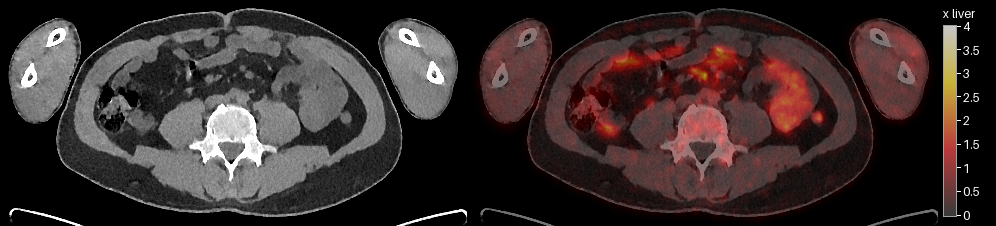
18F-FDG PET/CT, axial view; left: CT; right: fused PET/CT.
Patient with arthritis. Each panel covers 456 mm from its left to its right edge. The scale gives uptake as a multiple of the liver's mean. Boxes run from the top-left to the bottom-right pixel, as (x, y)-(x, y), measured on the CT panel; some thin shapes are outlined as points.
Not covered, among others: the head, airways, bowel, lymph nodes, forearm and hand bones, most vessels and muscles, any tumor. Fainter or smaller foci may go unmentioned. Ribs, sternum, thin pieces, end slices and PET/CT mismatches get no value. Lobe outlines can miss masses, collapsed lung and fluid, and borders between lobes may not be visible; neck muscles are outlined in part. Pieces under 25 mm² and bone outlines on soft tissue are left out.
The slice passes through the abdomen.
The left common iliac artery is at (238, 93)-(247, 103). Right common iliac artery: (228, 88)-(238, 97). Left deep back muscles, (236, 155)-(303, 198), mean uptake 0.3 times the liver's. Right deep back muscles (156, 155)-(226, 197): mean uptake 0.3 times the liver's. Left psoas, (256, 101)-(297, 143), mean uptake 0.3 times the liver's. Right psoas, (161, 102)-(203, 144), mean uptake 0.3 times the liver's. The vertebra is at outline (220, 106) (241, 107) (252, 115) (256, 139) (276, 149) (275, 152) (263, 151) (259, 163) (250, 157) (240, 159) (230, 182) (221, 157) (205, 159) (199, 149) (191, 148) (205, 139) (208, 120), mean uptake 0.9 times the liver's.
Further areas of uptake in the abdomen or pelvis: (245, 48)-(251, 56); peak uptake 2.4 times the liver's mean.